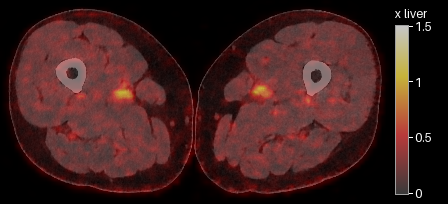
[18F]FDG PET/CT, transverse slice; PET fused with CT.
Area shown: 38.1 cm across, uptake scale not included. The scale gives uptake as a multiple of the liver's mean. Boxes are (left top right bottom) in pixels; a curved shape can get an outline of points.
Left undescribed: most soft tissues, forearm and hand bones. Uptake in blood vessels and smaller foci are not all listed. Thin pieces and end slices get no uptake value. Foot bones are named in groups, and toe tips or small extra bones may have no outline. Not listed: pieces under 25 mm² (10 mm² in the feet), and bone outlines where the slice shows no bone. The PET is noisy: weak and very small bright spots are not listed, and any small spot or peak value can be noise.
Thighs.
Anatomy and uptake:
Left femur: (303 58 331 94); about 0.1 x liver
Right femur: (56 56 86 90); about 0.1 x liver